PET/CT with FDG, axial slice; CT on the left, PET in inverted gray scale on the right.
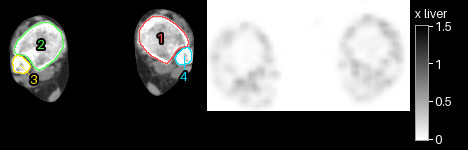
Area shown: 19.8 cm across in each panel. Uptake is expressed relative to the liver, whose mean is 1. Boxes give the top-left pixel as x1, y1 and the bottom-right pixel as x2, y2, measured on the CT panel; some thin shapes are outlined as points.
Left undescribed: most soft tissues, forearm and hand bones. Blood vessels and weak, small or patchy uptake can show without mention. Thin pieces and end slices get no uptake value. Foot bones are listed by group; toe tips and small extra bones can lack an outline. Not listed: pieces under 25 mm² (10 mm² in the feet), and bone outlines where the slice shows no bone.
The slice passes through the lower legs.
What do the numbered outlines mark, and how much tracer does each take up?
1: left tibia, mean uptake 0.1 times the liver's
2: right tibia, mean uptake 0.1 times the liver's
3: right fibula, mean uptake 0.1 times the liver's
4: left fibula, mean uptake 0.2 times the liver's